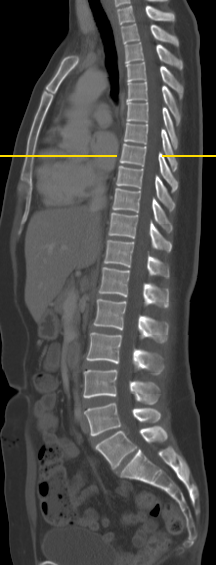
Sagittal CT along the spine; the yellow line, broken over the vertebra, marks the level of the next picture.
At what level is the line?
The line crosses the T8 vertebral body.
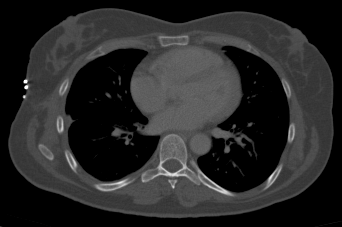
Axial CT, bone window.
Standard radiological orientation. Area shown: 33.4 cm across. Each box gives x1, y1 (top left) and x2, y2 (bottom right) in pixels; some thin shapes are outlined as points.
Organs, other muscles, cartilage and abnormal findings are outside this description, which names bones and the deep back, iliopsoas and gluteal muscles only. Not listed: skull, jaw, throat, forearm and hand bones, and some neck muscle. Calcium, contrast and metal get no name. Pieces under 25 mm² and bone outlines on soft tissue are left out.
Anatomy:
Part of T7: x1=169 y1=180 x2=176 y2=188
T8 vertebra: outline 171,133 184,141 185,165 195,172 199,183 185,176 164,174 143,182 143,173 160,165 160,143
Left 4th rib: x1=248 y1=44 x2=256 y2=52
Left 5th rib: x1=282 y1=78 x2=290 y2=97
Left 6th rib: x1=288 y1=123 x2=295 y2=140
Left 7th rib: x1=265 y1=164 x2=282 y2=188
Left 8th rib: outline 190,160 206,177 233,194 233,196 220,193 201,182 190,165
Right 4th rib: x1=89 y1=47 x2=104 y2=57
Right 5th rib: x1=59 y1=78 x2=68 y2=94
Right 6th rib: x1=57 y1=115 x2=62 y2=131
Right 7th rib: x1=65 y1=150 x2=76 y2=171
Right 8th rib: x1=94 y1=180 x2=127 y2=191 and x1=132 y1=171 x2=144 y2=178
Sternum: x1=159 y1=35 x2=188 y2=46
Right scapula: x1=39 y1=144 x2=52 y2=159
Left deep back muscles: x1=177 y1=180 x2=213 y2=202
Right deep back muscles: x1=129 y1=178 x2=168 y2=199